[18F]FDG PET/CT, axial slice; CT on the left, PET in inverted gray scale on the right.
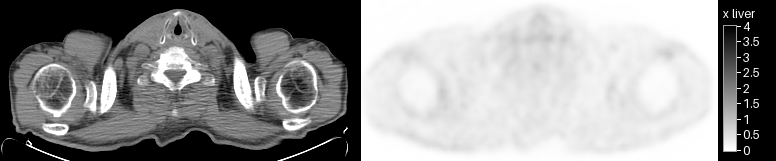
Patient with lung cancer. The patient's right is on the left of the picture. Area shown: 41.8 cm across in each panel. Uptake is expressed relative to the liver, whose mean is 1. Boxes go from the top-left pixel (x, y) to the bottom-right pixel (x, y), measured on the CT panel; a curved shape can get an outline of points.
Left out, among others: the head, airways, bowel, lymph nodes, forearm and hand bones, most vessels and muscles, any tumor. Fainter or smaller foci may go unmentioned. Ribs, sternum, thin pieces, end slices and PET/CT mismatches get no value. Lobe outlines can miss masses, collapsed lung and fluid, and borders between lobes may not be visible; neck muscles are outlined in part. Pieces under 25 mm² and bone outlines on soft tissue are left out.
Level of the lower cervical spine.
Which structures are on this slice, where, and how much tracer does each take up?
| Structure | Location | Uptake |
|---|---|---|
| left paraspinal muscles (part) | (181, 87) to (203, 114) | about 0.4 x liver |
| right paraspinal muscles (part) | (144, 85) to (168, 113) | about 0.4 x liver |
| left clavicle | (234, 63) to (258, 110) | about 0.3 x liver |
| right clavicle | (96, 71) to (115, 114) | about 0.4 x liver |
| left humerus | (276, 61) to (317, 113) | about 0.1 x liver |
| right humerus | (35, 64) to (76, 116) | about 0.2 x liver |
| left scapula | (283, 116) to (308, 129) and (254, 80) to (264, 106) | about 0.3 x liver |
| right scapula | (84, 85) to (97, 114) and (44, 122) to (67, 134) | about 0.3 x liver |
| vertebrae (parts of three levels) | (169, 48) to (181, 52) and (142, 52) to (206, 90) and (203, 75) to (213, 85) and (137, 76) to (147, 84) | - |